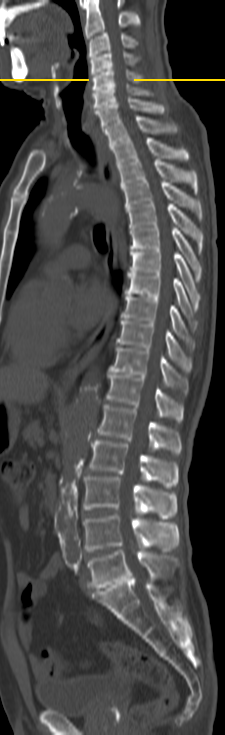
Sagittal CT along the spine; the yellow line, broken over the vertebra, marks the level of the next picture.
Level: C5.
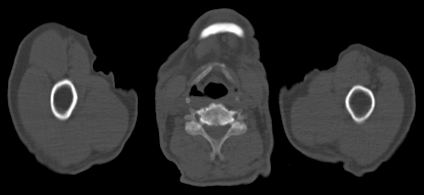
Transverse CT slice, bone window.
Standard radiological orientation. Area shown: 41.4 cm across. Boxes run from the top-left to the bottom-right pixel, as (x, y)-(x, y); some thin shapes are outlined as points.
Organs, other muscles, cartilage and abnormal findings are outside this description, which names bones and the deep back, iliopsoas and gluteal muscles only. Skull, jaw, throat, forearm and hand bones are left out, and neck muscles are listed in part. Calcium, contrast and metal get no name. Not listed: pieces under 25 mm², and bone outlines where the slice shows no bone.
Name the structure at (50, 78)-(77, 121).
Right humerus.
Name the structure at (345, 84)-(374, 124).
Left humerus.
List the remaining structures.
C5: (184, 103)-(246, 159)